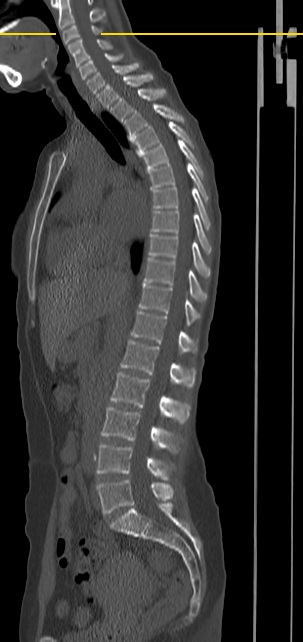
Sagittal CT along the spine; the yellow line, broken over the vertebra, marks the level of the next picture.
Level: C3.
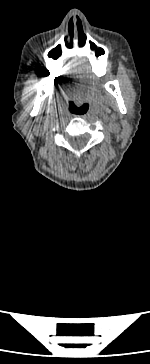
CT, axial slice, soft-tissue window.
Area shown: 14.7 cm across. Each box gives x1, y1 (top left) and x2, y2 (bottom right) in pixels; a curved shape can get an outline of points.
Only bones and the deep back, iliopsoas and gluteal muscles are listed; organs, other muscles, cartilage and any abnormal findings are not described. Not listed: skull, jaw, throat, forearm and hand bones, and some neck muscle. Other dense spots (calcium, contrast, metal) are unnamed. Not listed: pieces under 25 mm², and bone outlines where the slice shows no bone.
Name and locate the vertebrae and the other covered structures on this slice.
C3 vertebra: outline 73,118 81,118 89,124 91,132 96,130 97,121 102,128 96,131 101,132 102,139 79,154 57,145 54,140 61,137 74,151 81,151 87,145 93,136 90,131 68,133 67,126